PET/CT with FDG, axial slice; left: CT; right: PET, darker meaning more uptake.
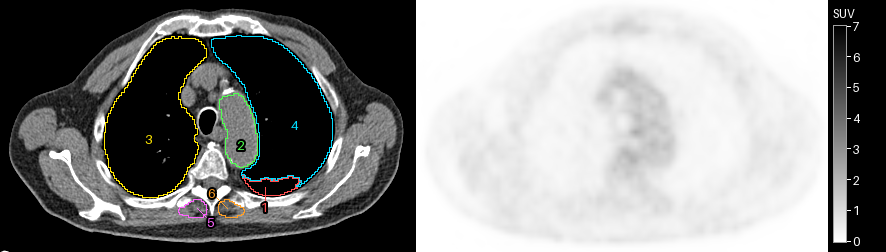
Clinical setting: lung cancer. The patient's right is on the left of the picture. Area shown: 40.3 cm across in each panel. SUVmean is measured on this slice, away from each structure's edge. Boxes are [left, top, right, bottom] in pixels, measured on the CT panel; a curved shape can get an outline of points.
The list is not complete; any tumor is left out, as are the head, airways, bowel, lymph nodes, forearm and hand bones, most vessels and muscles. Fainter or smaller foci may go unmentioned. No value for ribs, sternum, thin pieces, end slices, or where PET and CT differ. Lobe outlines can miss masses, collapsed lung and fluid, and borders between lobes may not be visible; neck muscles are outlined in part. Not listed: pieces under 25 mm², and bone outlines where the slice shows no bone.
Thoracic level.
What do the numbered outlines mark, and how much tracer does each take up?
1: lower lobe of the left lung
2: aorta, mean SUV 1.4
3: upper lobe of the right lung, mean SUV 0.3
4: upper lobe of the left lung, mean SUV 0.3
5: right paraspinal muscles, mean SUV 0.7
6: left paraspinal muscles, mean SUV 0.7
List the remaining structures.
Left scapula: outline 358,146 367,146 368,153 356,159 349,176 318,204 317,210 320,213 295,217 299,211 310,208 327,195 347,174
Right scapula: outline 63,150 69,151 78,179 102,200 118,205 123,218 109,209 93,219 80,214 92,207 93,200 75,180 68,165 50,156 51,151
Sternum: [190, 17, 231, 36]
Vertebrae (parts of two levels): [193, 148, 227, 178] and [193, 185, 204, 192] and [218, 185, 226, 191] and [195, 187, 229, 212] and [232, 196, 243, 204] and [178, 197, 189, 206]; mean SUV 1.5
Right ribs: outline 156,28 160,38 149,45 130,72 126,83 122,84 131,64 141,51 142,45 155,32 and [94, 116, 104, 141] and [98, 161, 113, 184] and outline 191,176 193,184 190,189 172,206 135,206 125,200 157,199 169,195 186,187
Left ribs: [260, 28, 269, 35] and outline 313,68 334,92 337,99 335,111 333,111 332,105 322,91 and [327, 138, 341, 172] and [240, 193, 301, 207]